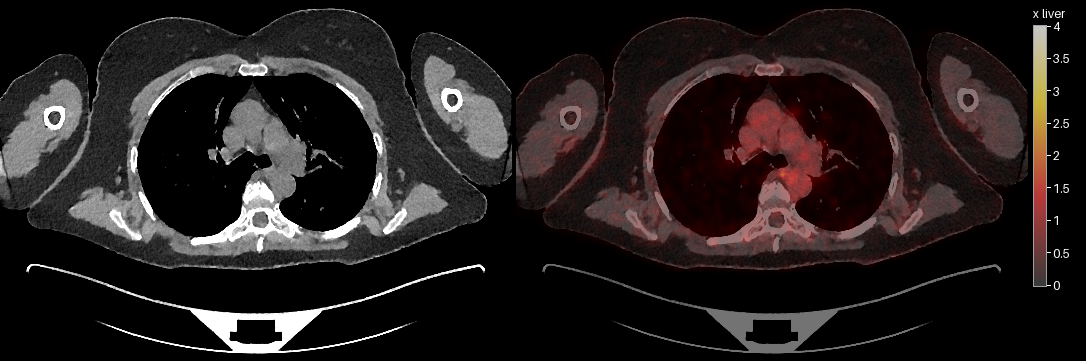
PET/CT with FDG, axial view; left: CT; right: fused PET/CT.
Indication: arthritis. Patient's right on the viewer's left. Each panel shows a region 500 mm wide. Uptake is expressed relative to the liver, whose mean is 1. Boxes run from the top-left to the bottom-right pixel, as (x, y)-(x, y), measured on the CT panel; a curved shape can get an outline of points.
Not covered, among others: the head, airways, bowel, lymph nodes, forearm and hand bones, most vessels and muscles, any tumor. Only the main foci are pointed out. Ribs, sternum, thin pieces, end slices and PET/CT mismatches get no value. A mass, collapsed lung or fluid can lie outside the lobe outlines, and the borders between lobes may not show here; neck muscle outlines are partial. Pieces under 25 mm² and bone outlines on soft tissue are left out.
Thoracic level.
| Structure | Location | Uptake |
|---|---|---|
| left lower lobe | (281, 179)-(367, 230) | mean uptake 0.2 times the liver's |
| right lower lobe | outline (250, 167) (255, 169) (241, 190) (240, 212) (228, 226) (212, 235) (186, 235) (173, 229) (175, 225) (205, 213) (235, 183) (242, 170) | mean uptake 0.3 times the liver's |
| left upper lobe | (253, 73)-(377, 195) | mean uptake 0.2 times the liver's |
| right upper lobe | (138, 73)-(251, 226) | mean uptake 0.2 times the liver's |
| aorta | (233, 101)-(266, 132) and (270, 173)-(295, 198) | mean uptake 0.9 times the liver's |
| pulmonary artery | (264, 119)-(303, 174) | mean uptake 0.9 times the liver's |
| left deep back muscles | (266, 234)-(299, 248) | mean uptake 0.3 times the liver's |
| right deep back muscles | (226, 234)-(256, 250) | mean uptake 0.4 times the liver's |
| left humerus | (442, 87)-(463, 112) | mean uptake 0.2 times the liver's |
| right humerus | (43, 105)-(65, 129) | mean uptake 0.3 times the liver's |
| left scapula | (384, 211)-(406, 232) | - |
| right scapula | (110, 211)-(140, 239) | - |
| sternum | (238, 63)-(267, 75) | - |
| vertebrae (parts of two levels) | (244, 182)-(271, 198) and outline (258, 207) (271, 207) (274, 218) (291, 228) (294, 235) (288, 238) (277, 230) (261, 235) (247, 232) (230, 241) (230, 234) (247, 219) (247, 211) and (256, 239)-(261, 252) | - |
| right ribs | (149, 71)-(193, 113) and (131, 146)-(136, 171) and (138, 191)-(154, 219) and outline (243, 207) (246, 213) (243, 221) (225, 240) (205, 244) (192, 244) (189, 241) (219, 233) (238, 219) | - |
| left ribs | (335, 83)-(362, 107) and (374, 132)-(380, 151) and (374, 172)-(380, 195) and (274, 205)-(301, 233) and (326, 217)-(359, 238) | - |